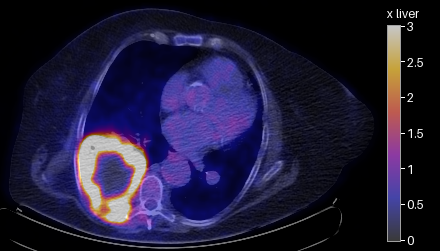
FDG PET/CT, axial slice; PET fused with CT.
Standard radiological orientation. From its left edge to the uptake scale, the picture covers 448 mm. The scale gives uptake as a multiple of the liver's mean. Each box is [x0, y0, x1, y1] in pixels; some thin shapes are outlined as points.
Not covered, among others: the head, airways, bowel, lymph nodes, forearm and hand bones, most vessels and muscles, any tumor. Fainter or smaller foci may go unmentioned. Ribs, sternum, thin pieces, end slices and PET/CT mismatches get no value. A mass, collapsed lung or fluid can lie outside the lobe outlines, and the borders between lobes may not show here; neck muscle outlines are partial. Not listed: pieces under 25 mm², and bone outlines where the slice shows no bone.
Thoracic level.
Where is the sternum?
At [173, 34, 203, 45].
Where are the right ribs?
At [94, 42, 129, 93] and [77, 115, 85, 137] and [74, 154, 80, 190] and [88, 208, 127, 221].
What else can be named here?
Left lower lobe: [171, 153, 245, 219]; mean uptake 0.4 times the liver's
Left ribs: [250, 63, 266, 106] and [262, 125, 267, 147] and [243, 161, 259, 194] and [181, 219, 214, 225]
Vertebrae (parts of two levels): outline 152,175 162,186 160,205 173,216 173,220 158,213 144,212 128,219 126,215 140,203 141,182 and [147, 219, 150, 228]; mean uptake 0.9 times the liver's
Aorta: [162, 157, 190, 186] and [186, 87, 204, 105]; mean uptake 0.8 times the liver's
Left deep back muscles: [153, 217, 179, 229]
Left scapula: [264, 162, 281, 179]
Myocardium: [213, 90, 255, 143]; mean uptake 0.7 times the liver's
Right middle lobe: [85, 41, 194, 134]; mean uptake 0.3 times the liver's
Right ventricle: [196, 58, 242, 93]; mean uptake 0.6 times the liver's
Left ventricle: [202, 100, 244, 132]
Left upper lobe: [214, 110, 261, 177] and [251, 77, 256, 88]; mean uptake 0.3 times the liver's
Left atrium: [166, 113, 212, 149]; mean uptake 0.7 times the liver's
Right lower lobe: outline 107,125 136,132 144,132 158,125 159,135 167,143 166,155 149,165 146,150 138,140 124,137 111,128 93,131 94,127
Right atrium: [160, 72, 185, 111]; mean uptake 0.7 times the liver's
Right deep back muscles: [113, 216, 145, 229]
An area of increased uptake lies in the chest, right of the midline, next to the right lower lobe and the spine, covering [76, 131, 148, 224]; peak above 3 times the liver's mean, the top of the scale.